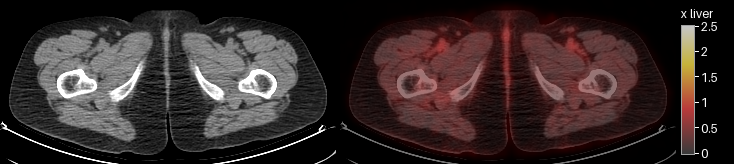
18F-FDG PET/CT, axial slice; left: CT; right: fused PET/CT.
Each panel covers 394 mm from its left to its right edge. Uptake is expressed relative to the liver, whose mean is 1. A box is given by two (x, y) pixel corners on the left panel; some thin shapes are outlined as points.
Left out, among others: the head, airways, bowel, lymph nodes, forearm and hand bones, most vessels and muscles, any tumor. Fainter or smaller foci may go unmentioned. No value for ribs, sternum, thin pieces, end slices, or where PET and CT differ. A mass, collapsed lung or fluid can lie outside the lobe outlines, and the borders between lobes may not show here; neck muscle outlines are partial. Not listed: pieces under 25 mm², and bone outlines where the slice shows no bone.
Pelvis.
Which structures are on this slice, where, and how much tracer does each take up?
On this slice:
Left gluteus maximus: (206, 103)-(280, 136); mean uptake 0.2 times the liver's
Right gluteus maximus: (56, 104)-(132, 138); mean uptake 0.3 times the liver's
Left inferior pubic (ischiopubic) ramus and ischium: outline (192, 66) (196, 66) (206, 81) (223, 92) (221, 100) (214, 99) (205, 92)
Right inferior pubic (ischiopubic) ramus and ischium: outline (141, 62) (141, 70) (131, 90) (118, 101) (112, 101) (110, 92) (126, 83)
Left femur: (239, 69)-(276, 97); mean uptake 0.2 times the liver's
Right femur: (57, 69)-(96, 97); mean uptake 0.3 times the liver's